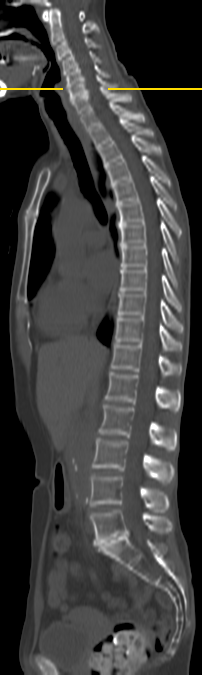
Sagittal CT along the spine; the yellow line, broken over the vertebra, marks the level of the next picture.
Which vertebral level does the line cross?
The slice is at C6.
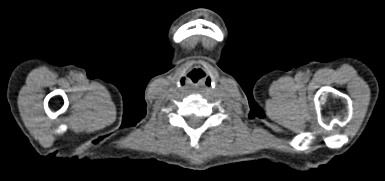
CT, axial slice, soft-tissue window.
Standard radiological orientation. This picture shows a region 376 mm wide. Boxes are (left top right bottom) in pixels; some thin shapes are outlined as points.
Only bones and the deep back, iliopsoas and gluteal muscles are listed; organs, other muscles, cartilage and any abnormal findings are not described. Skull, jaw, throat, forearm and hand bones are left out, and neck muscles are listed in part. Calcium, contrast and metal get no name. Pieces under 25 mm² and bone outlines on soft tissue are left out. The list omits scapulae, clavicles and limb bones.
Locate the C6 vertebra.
At (174 97 224 114) and (171 123 202 146) and (163 107 171 112).
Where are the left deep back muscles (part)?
At (202 134 226 152).
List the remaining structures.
Right deep back muscles (part): (160 131 186 150)
Part of C7: (194 112 227 131) and (168 113 185 125)